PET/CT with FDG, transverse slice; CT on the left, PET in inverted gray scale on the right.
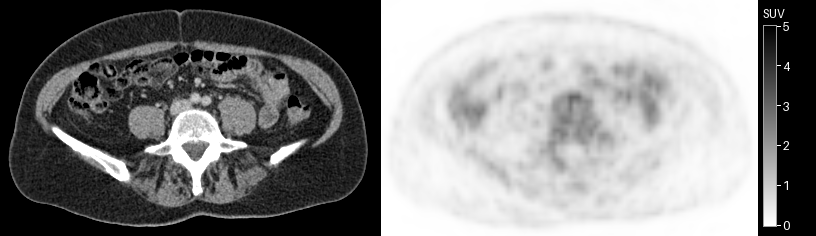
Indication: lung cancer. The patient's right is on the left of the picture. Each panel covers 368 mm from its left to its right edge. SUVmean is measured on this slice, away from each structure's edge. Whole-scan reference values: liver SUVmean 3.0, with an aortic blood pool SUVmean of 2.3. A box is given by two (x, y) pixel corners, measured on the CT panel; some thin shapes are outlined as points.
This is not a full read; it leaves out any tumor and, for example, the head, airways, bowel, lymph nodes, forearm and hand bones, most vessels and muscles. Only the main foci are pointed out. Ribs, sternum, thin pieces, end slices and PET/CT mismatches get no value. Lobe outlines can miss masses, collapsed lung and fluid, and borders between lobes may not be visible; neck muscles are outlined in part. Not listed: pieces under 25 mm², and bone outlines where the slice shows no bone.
Lower abdomen, at the iliac crests.
| Structure | Location | Uptake |
|---|---|---|
| left common iliac artery | (202, 97)-(210, 105) | - |
| right common iliac artery | (189, 92)-(199, 102) | - |
| left iliac vein | (185, 104)-(190, 108) | - |
| right iliac vein | (169, 101)-(184, 114) | - |
| left paraspinal muscles | (205, 164)-(261, 202) | mean SUV 0.7 |
| right paraspinal muscles | (136, 164)-(190, 205) | mean SUV 0.8 |
| right gluteus medius | (71, 152)-(102, 169) | - |
| left psoas muscle | (220, 98)-(255, 133) | mean SUV 0.8 |
| right psoas muscle | (129, 106)-(165, 137) | mean SUV 0.8 |
| left iliac bone | outline (302, 140) (304, 142) (294, 149) (292, 153) (275, 165) (273, 163) (270, 165) (271, 155) (275, 154) (277, 150) | - |
| right iliac bone | outline (51, 126) (124, 163) (130, 179) (125, 182) (114, 177) (98, 160) (80, 153) (60, 139) | mean SUV 1.2 |
| vertebra | outline (189, 110) (210, 115) (223, 138) (245, 144) (242, 148) (220, 151) (216, 159) (205, 164) (199, 175) (201, 191) (196, 194) (193, 175) (184, 163) (177, 162) (172, 153) (146, 151) (148, 147) (164, 143) (176, 118) | mean SUV 2.0 |